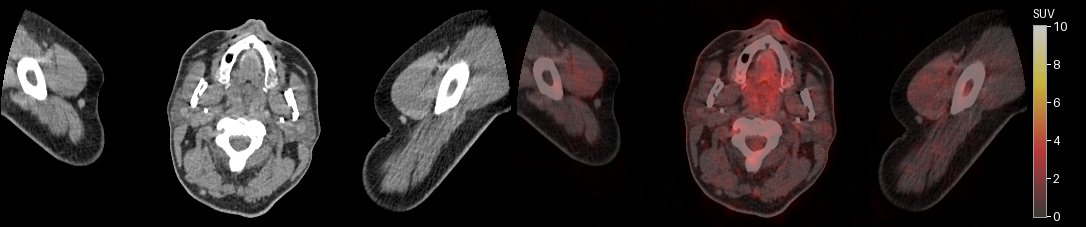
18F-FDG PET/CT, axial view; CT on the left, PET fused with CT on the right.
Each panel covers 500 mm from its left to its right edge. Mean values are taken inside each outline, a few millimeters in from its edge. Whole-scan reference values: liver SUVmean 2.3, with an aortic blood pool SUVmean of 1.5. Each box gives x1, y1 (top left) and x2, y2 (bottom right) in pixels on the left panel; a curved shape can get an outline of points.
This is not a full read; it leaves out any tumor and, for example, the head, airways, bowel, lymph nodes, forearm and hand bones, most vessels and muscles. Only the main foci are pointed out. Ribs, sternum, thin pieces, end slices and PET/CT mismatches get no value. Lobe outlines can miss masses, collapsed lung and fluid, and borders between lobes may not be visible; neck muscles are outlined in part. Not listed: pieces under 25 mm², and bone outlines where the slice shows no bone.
Level of the upper cervical spine.
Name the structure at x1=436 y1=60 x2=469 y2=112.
Left humerus, SUVmean 1.0.
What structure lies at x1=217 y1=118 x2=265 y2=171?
Cervical vertebra, SUVmean 1.3.
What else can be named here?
Right humerus: x1=17 y1=56 x2=45 y2=99; SUVmean 0.7
A focus of increased uptake lies at the level of the upper neck, over 4 cm in front of the spine, near the midline, at x1=242 y1=58 x2=257 y2=83; peak SUV 4.7 in this picture. A focus of increased uptake lies at the level of the upper neck, left of the midline, in front of the spine, at x1=252 y1=87 x2=257 y2=99; peak SUV 3.4 in this picture.